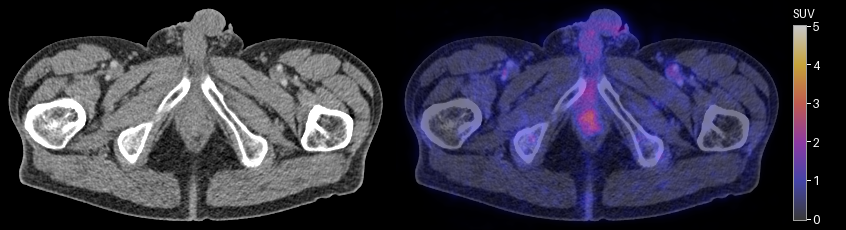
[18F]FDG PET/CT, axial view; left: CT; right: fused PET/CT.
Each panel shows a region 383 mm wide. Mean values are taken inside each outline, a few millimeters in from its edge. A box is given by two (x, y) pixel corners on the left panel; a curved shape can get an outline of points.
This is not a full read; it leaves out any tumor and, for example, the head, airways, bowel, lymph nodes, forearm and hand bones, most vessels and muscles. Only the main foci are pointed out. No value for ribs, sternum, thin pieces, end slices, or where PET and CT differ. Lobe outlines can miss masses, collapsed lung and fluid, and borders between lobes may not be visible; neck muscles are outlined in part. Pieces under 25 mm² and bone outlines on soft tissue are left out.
Pelvis.
| Structure | Location | Uptake |
|---|---|---|
| left gluteus maximus | (210, 155)-(343, 205) | mean SUV 0.4 |
| right gluteus maximus | (35, 151)-(177, 205) | mean SUV 0.4 |
| left iliopsoas muscle | (299, 91)-(314, 108) | - |
| right iliopsoas muscle | (70, 75)-(98, 102) | mean SUV 0.7 |
| left ischium and pubis | outline (204, 74) (211, 78) (224, 104) (238, 121) (266, 142) (266, 153) (255, 167) (242, 162) (238, 142) (205, 96) (201, 87) | mean SUV 0.7 |
| right ischium | (118, 122)-(152, 162) | mean SUV 1.0 |
| right pubis | outline (184, 75) (189, 80) (186, 93) (156, 121) (159, 106) (168, 92) (181, 82) | mean SUV 0.9 |
| left femur | (301, 105)-(352, 150) | mean SUV 0.3 |
| right femur | (25, 98)-(85, 148) | mean SUV 0.3 |